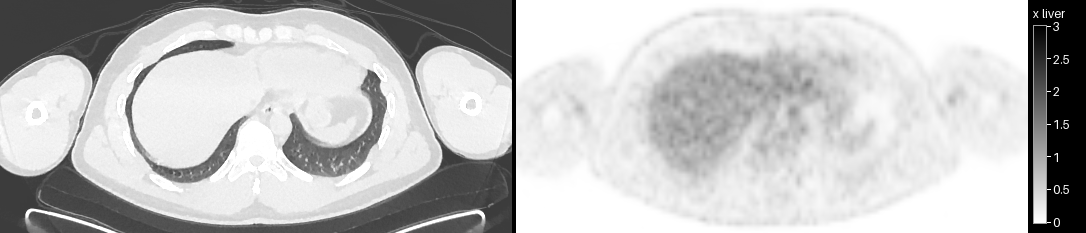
PET/CT with FDG, axial view (lung window); CT on the left, PET in inverted gray scale on the right.
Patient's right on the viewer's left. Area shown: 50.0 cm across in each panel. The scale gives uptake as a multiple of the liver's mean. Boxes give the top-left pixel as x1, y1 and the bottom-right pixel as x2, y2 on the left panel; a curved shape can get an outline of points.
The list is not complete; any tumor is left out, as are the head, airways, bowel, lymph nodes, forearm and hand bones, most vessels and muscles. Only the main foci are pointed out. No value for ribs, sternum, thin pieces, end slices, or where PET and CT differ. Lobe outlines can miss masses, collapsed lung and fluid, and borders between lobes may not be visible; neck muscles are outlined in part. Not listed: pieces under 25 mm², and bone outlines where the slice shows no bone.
Lower chest and upper abdomen.
Anatomy and uptake:
Liver: x1=132 y1=50 x2=280 y2=168 and x1=284 y1=87 x2=301 y2=102; mean uptake on this slice 1.0 times the whole liver's mean
Left lower lobe: outline 371,96 386,100 383,125 366,160 354,171 335,177 310,174 290,162 282,151 292,132 292,115 304,135 324,149 340,149 354,143 367,132 375,117; mean uptake 0.3 times the liver's
Right lower lobe: outline 150,64 151,68 132,92 129,119 135,140 156,166 176,172 201,166 215,154 233,124 246,119 238,126 234,145 225,162 208,177 197,181 169,180 156,174 133,145 126,100 138,73
Right middle lobe: outline 195,40 221,40 229,43 214,48 179,51 163,57 170,50
Left upper lobe: x1=362 y1=69 x2=384 y2=97
Spleen: x1=319 y1=116 x2=360 y2=145
Stomach: x1=304 y1=96 x2=334 y2=134; mean uptake 0.7 times the liver's
Myocardium: x1=318 y1=64 x2=357 y2=95
Right ventricle: x1=263 y1=50 x2=336 y2=84
Aorta: x1=269 y1=113 x2=291 y2=134; mean uptake 0.8 times the liver's
Inferior vena cava: x1=234 y1=99 x2=257 y2=118; mean uptake 0.8 times the liver's
Left deep back muscles: x1=261 y1=175 x2=320 y2=207; mean uptake 0.2 times the liver's
Right deep back muscles: x1=195 y1=175 x2=251 y2=207; mean uptake 0.2 times the liver's
Left humerus: x1=461 y1=92 x2=481 y2=115; mean uptake 0.1 times the liver's
Right humerus: x1=24 y1=101 x2=46 y2=125; mean uptake 0.1 times the liver's
Vertebrae (parts of two levels): x1=227 y1=123 x2=286 y2=181 and x1=253 y1=181 x2=258 y2=192; mean uptake 0.6 times the liver's
Right ribs: x1=163 y1=34 x2=185 y2=52 and x1=127 y1=65 x2=142 y2=83 and x1=118 y1=96 x2=125 y2=117 and x1=123 y1=133 x2=134 y2=155 and x1=210 y1=152 x2=236 y2=181 and x1=151 y1=176 x2=182 y2=190
Left ribs: x1=326 y1=39 x2=348 y2=53 and x1=374 y1=64 x2=387 y2=81 and x1=388 y1=94 x2=394 y2=117 and x1=378 y1=127 x2=388 y2=149 and outline 277,151 280,151 290,163 313,179 304,180 292,174 277,160 and x1=337 y1=164 x2=368 y2=186